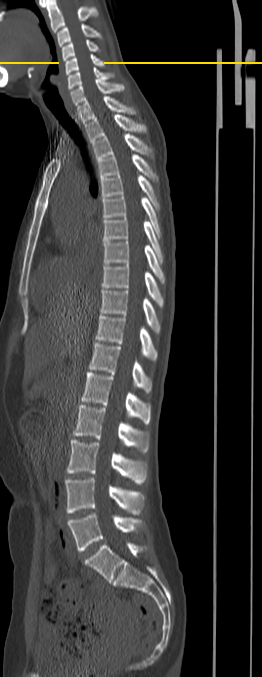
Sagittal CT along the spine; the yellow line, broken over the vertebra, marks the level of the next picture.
Level: C5.
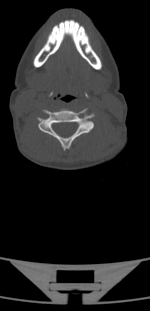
CT, axial slice, bone window.
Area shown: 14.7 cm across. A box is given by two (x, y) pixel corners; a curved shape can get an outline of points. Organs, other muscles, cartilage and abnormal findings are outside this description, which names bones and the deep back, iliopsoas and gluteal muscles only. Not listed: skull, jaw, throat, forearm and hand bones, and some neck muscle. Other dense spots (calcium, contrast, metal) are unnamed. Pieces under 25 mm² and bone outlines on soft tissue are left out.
[{"structure": "C5 vertebra", "location": "(37, 108)-(93, 150)"}]